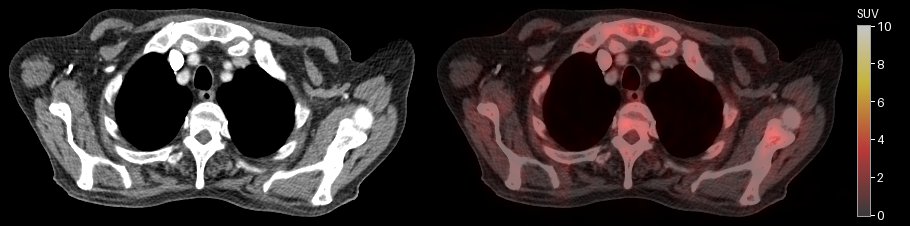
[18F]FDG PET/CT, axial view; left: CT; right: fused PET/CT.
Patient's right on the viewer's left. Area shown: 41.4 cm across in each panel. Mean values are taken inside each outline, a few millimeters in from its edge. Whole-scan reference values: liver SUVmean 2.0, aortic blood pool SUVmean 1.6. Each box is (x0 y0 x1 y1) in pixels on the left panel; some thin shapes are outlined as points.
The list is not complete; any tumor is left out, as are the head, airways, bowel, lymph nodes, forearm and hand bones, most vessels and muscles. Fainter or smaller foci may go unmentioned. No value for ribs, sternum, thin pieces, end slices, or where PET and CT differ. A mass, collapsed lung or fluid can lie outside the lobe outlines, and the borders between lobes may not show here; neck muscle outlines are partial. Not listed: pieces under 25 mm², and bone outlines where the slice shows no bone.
The slice passes through the thoracic inlet.
The upper lobe of the left lung is at (219 66 293 155), mean SUV 0.4, well below the liver. The upper lobe of the right lung is at (115 54 190 148), mean SUV 0.3, well below the liver. The left paraspinal muscles are at (206 154 235 181), mean SUV 0.5. Right paraspinal muscles (165 153 195 182): mean SUV 0.5. Left clavicle: (229 42 247 55). The right clavicle is at (181 40 195 51). Left humerus at (353 108 372 129). Left scapula outline 346,118 352,118 366,137 344,154 341,169 330,185 327,203 314,205 311,202 321,179 321,174 316,171 281,177 273,180 265,190 273,174 324,157 341,121: mean SUV 1.8. Right scapula, outline 53,103 68,106 75,145 90,157 110,159 123,167 129,179 127,186 108,163 99,163 95,167 89,189 78,184 82,164 68,142 65,122 49,109, mean SUV 1.2. Sternum at (176 18 248 41). Vertebrae (parts of three levels), (192 102 224 119) and outline 192,119 218,123 218,135 224,145 205,160 202,187 196,185 196,157 185,142 191,136 and (169 153 181 161), mean SUV 2.0. Right ribs at (143 29 168 53) and (106 77 121 102) and (106 117 116 138) and (117 146 175 162). Left ribs: (256 42 284 79) and (296 105 308 127) and (221 122 227 135) and (274 142 295 158).